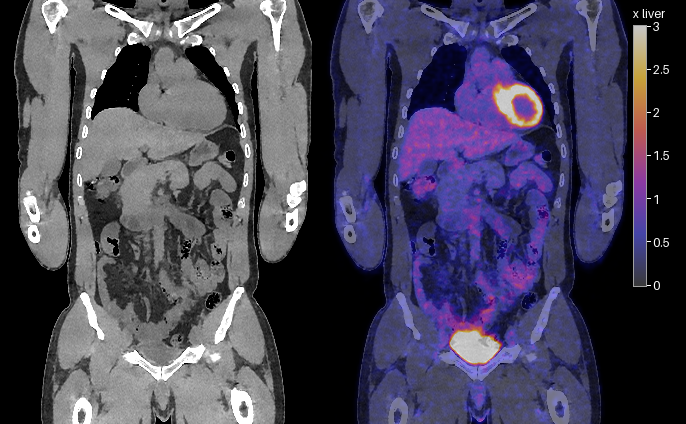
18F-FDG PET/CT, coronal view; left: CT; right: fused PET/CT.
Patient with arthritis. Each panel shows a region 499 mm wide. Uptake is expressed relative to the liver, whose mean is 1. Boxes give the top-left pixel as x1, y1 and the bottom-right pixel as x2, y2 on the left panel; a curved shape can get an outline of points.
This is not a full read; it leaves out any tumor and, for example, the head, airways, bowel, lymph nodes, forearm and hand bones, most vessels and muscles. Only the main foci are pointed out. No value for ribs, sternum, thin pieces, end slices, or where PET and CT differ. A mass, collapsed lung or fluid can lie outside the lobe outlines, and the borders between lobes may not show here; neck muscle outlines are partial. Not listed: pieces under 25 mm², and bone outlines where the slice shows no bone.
The plane lies in the front part of the trunk.
Outlined structures:
- Bladder: x1=138 y1=339 x2=181 y2=363; peak above the display maximum of 3 x liver
- Gallbladder: x1=101 y1=158 x2=120 y2=174; about 0.5 x liver
- Liver: x1=81 y1=106 x2=204 y2=180; mean uptake on this slice 1.0 times the whole liver's mean
- Lower lobe of the right lung: x1=91 y1=110 x2=97 y2=117
- Middle lobe of the right lung: x1=91 y1=78 x2=145 y2=109; about 0.2 x liver
- Upper lobe of the left lung: outline 197,45 206,46 209,49 216,62 223,69 226,79 232,85 234,99 237,103 238,127 224,91 217,87 185,52 190,46; about 0.2 x liver
- Upper lobe of the right lung: x1=104 y1=43 x2=150 y2=78; about 0.2 x liver
- Pancreas: x1=122 y1=159 x2=188 y2=209; about 0.6 x liver
- Stomach with its contents: x1=189 y1=138 x2=218 y2=164; about 0.7 x liver
- Heart muscle: outline 195,78 207,81 213,86 224,103 224,118 215,128 204,130 190,127 180,115 177,93 183,81; about 2.0 x liver
- Right atrium: x1=138 y1=76 x2=165 y2=119; about 0.8 x liver
- Left ventricle: x1=190 y1=86 x2=220 y2=125; about 1.8 x liver
- Right ventricle: x1=159 y1=93 x2=189 y2=128; about 0.8 x liver
- Aorta: x1=154 y1=46 x2=174 y2=85 and x1=152 y1=216 x2=164 y2=253; about 0.8 x liver
- Left external iliac artery: x1=191 y1=325 x2=196 y2=330
- Right common iliac artery: x1=154 y1=256 x2=159 y2=267
- Right external iliac artery: x1=122 y1=328 x2=126 y2=334
- Left external iliac or femoral vein: x1=188 y1=330 x2=196 y2=344
- Right external iliac or femoral vein: x1=124 y1=334 x2=131 y2=345
- IVC: x1=144 y1=238 x2=148 y2=244
- Pulmonary trunk: x1=175 y1=59 x2=194 y2=80; about 0.9 x liver
- Left gluteus medius: x1=236 y1=304 x2=260 y2=344; about 0.2 x liver
- Right gluteus medius: x1=58 y1=314 x2=76 y2=353; about 0.3 x liver
- Left gluteus minimus: x1=229 y1=306 x2=243 y2=349; about 0.2 x liver
- Right gluteus minimus: x1=79 y1=308 x2=91 y2=339; about 0.2 x liver
- Left iliopsoas muscle: x1=195 y1=296 x2=229 y2=344 and x1=216 y1=356 x2=234 y2=387; about 0.3 x liver
- Right iliopsoas muscle: x1=96 y1=308 x2=121 y2=355 and x1=91 y1=360 x2=109 y2=385; about 0.2 x liver
- Left acetabulum and pubis: outline 201,343 204,344 205,348 195,362 192,363 186,360 167,379 161,378 161,369 164,365 168,365 178,358 187,346 197,346; about 0.6 x liver
- Left iliac bone: outline 236,286 243,286 242,293 235,300 230,323 224,331 223,338 218,342 214,342 215,333 222,322; about 0.4 x liver
- Right pubis: outline 132,350 137,351 140,357 148,361 149,364 158,366 160,369 159,379 156,379 140,364 126,360 122,354; about 0.5 x liver
- Right iliac bone: outline 81,291 85,291 88,296 96,323 103,333 103,338 98,338 96,330 89,323 86,306 80,297; about 0.4 x liver
- Left clavicle: outline 216,1 219,1 221,5 216,12 208,15 196,27 179,37 175,28 175,20 198,13; about 0.2 x liver
- Right clavicle: outline 105,3 117,6 133,19 148,21 151,23 150,32 145,35 130,20 119,18 117,15 107,12 104,8; about 0.2 x liver
- Left femur: x1=230 y1=385 x2=252 y2=423 and x1=210 y1=350 x2=221 y2=360; about 0.3 x liver
- Right femur: x1=72 y1=395 x2=92 y2=423; about 0.2 x liver
- Left humerus: x1=260 y1=0 x2=285 y2=59 and x1=290 y1=178 x2=305 y2=195; about 0.1 x liver
- Right humerus: x1=41 y1=0 x2=66 y2=35 and x1=25 y1=190 x2=31 y2=197; about 0.2 x liver
- Sternum: x1=169 y1=31 x2=171 y2=35
- Right ribs: x1=127 y1=31 x2=138 y2=44 and x1=115 y1=48 x2=120 y2=55 and x1=101 y1=70 x2=106 y2=78 and x1=91 y1=89 x2=95 y2=98 and x1=86 y1=106 x2=90 y2=118 and x1=82 y1=126 x2=86 y2=138 and x1=76 y1=148 x2=81 y2=158 and x1=77 y1=175 x2=81 y2=185
- Left ribs: x1=190 y1=34 x2=201 y2=45 and x1=209 y1=48 x2=213 y2=54 and x1=223 y1=68 x2=228 y2=75 and x1=232 y1=84 x2=237 y2=93 and x1=237 y1=103 x2=242 y2=113 and x1=240 y1=124 x2=245 y2=138 and x1=244 y1=145 x2=249 y2=157 and x1=244 y1=174 x2=246 y2=187 and x1=238 y1=199 x2=243 y2=207
On PET there is increased uptake at x1=133 y1=329 x2=184 y2=363, in or next to the bladder (peak above the display maximum of 3 x liver). The bladder's uptake reaches beyond its CT outline.